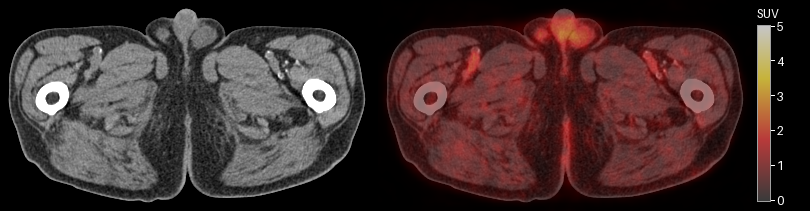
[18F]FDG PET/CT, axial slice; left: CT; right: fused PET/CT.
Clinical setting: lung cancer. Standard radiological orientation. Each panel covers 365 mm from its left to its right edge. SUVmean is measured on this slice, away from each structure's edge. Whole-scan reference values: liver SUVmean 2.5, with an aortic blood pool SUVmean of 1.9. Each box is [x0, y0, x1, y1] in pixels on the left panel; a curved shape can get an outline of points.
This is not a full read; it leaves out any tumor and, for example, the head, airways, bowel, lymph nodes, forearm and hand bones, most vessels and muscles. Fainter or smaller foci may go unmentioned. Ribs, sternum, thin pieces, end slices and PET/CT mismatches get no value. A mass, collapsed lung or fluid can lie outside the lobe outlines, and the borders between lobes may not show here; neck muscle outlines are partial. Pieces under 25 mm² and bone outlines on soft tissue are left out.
Level of the upper thighs, below the pelvic bones.
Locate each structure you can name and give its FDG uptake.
Outlined structures:
- Left gluteus maximus: [229, 126, 318, 181]; SUVmean about 0.8
- Right gluteus maximus: [49, 123, 151, 185]; SUVmean about 0.8
- Left femur: [302, 78, 335, 112]; SUVmean about 0.7
- Right femur: [35, 81, 68, 115]; SUVmean about 0.7